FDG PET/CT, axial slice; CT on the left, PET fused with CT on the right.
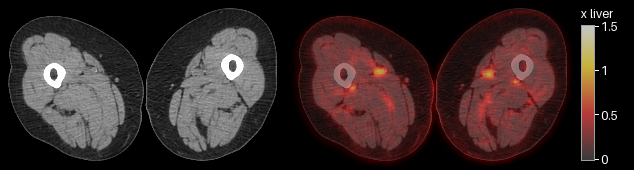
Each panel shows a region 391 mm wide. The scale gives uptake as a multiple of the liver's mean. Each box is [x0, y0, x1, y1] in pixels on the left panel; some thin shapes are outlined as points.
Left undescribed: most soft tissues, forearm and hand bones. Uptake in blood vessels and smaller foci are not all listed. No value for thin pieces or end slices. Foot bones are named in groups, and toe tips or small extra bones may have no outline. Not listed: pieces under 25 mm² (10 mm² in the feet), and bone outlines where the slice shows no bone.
Thigh level.
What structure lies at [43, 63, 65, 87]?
Right femur, mean uptake 0.2 times the liver's.
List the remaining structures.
Left femur: [221, 54, 243, 79]; mean uptake 0.2 times the liver's